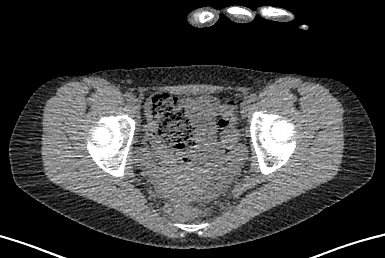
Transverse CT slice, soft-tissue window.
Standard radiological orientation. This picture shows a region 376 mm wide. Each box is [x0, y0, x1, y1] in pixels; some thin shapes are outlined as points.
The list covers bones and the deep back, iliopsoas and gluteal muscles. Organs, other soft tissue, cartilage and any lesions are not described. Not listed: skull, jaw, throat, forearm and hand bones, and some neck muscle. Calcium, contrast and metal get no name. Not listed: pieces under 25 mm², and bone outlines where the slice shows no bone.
Pelvic level.
| Structure | Location |
|---|---|
| left iliac bone and acetabulum | [250, 112, 296, 174] |
| right iliac bone and acetabulum | [87, 115, 134, 175] |
| coccyx or lowest sacrum | [175, 224, 209, 231] |
| left femur | [272, 116, 295, 140] |
| right femur | [89, 124, 108, 141] |
| left gluteus maximus | outline 337,144 340,146 339,165 328,178 266,209 237,228 221,228 227,213 247,196 305,169 |
| right gluteus maximus | outline 46,150 72,169 142,199 169,227 168,234 156,232 129,215 53,180 44,166 |
| left gluteus medius | [303, 98, 339, 163] |
| right gluteus medius | [43, 96, 78, 166] |
| left gluteus minimus | [292, 98, 314, 163] |
| right gluteus minimus | outline 75,118 80,126 83,145 94,165 90,165 79,154 70,138 69,124 |
| left iliopsoas muscle | [253, 83, 289, 111] |
| right iliopsoas muscle | [95, 84, 129, 114] |